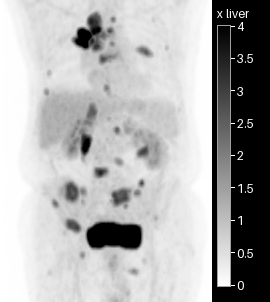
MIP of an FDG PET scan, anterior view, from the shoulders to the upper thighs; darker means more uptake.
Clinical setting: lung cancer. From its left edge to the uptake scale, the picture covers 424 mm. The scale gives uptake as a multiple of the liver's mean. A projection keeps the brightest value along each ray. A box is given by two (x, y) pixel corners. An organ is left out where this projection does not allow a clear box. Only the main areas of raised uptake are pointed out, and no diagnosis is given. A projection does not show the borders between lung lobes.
[{"structure": "liver", "location": "(39, 87)-(129, 160)", "uptake": "projected value about 1.1 x the liver's mean"}, {"structure": "spleen", "location": "(131, 97)-(179, 152)", "uptake": "projected value about 0.8 x the liver's mean"}, {"structure": "right kidney", "location": "(56, 109)-(98, 160)", "uptake": "peak above 4 times the liver's mean, the top of the scale"}, {"structure": "left adrenal gland", "location": "(120, 116)-(134, 137)", "uptake": "projected value about 1.2 x the liver's mean"}, {"structure": "left kidney", "location": "(130, 129)-(164, 172)", "uptake": "peak uptake 3.0 times the liver's mean"}, {"structure": "urinary bladder", "location": "(84, 219)-(143, 250)", "uptake": "peak above 4 times the liver's mean, the top of the scale"}]
An area of increased uptake lies in the chest, right of the midline, covering (71, 11)-(104, 52); peak above 4 times the liver's mean, the top of the scale. There is a focus of increased uptake over the spine (peak uptake 3.5 times the liver's mean), at (94, 166)-(108, 177). A focus of increased uptake lies over the sacrum, at (111, 189)-(130, 205); peak uptake 3.1 times the liver's mean. There is a focus of increased uptake over the right hip bone (peak uptake 3.0 times the liver's mean), at (64, 181)-(79, 202). There is a focus of increased uptake over the right hip bone (peak uptake 3.0 times the liver's mean), at (66, 219)-(81, 232). There is a focus of increased uptake over the spine (peak uptake 2.9 times the liver's mean), at (98, 51)-(118, 65). At the edge of a vertebra, degenerative change or muscle can take up FDG; infection, inflammation or a tumor can look the same.